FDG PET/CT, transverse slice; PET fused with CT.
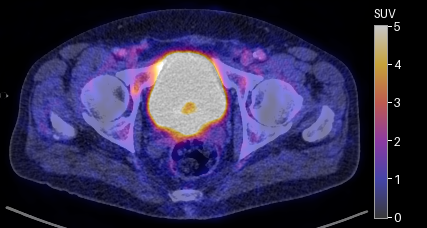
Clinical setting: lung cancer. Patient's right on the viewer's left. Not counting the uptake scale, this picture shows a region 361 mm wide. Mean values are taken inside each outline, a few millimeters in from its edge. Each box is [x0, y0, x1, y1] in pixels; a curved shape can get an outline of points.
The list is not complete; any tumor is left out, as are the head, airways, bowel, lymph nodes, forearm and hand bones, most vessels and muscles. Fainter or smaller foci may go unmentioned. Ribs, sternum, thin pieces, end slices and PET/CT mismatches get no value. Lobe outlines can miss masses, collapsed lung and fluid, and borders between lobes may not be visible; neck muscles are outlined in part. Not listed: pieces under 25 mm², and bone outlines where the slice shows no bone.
Pelvis.
Urinary bladder [148, 53, 225, 131]: peak above SUV 5, the top of the scale. Left femoral artery at [253, 49, 264, 58]. The right femoral artery is at [114, 49, 126, 55]. Left femoral vein: [240, 52, 253, 65]. Right femoral vein: [125, 50, 138, 62]. The left gluteus maximus is at [214, 141, 341, 199], SUVmean 0.6. The right gluteus maximus is at outline 36,138 76,152 112,158 141,175 156,190 158,199 148,202 92,175 45,168 31,152, SUVmean 0.6. The right gluteus medius is at [31, 90, 58, 135], SUVmean 1.0. Right gluteus minimus: [56, 103, 62, 115]. Left iliopsoas, [260, 55, 298, 77], SUVmean 1.1. The right iliopsoas is at [79, 47, 113, 68], SUVmean 0.9. Left hip bone around the acetabulum, outline 211,58 242,72 261,76 259,85 247,92 244,106 260,121 289,126 241,159 243,127 239,99 235,91 223,85, SUVmean 1.2. Right hip bone around the acetabulum outline 165,59 155,82 139,95 132,127 133,151 106,139 88,123 90,116 110,118 122,108 127,92 114,77 117,72 141,69: SUVmean 1.5. The coccyx or lowest sacrum is at [171, 189, 201, 200]. Left femur [250, 78, 304, 126] and [303, 105, 334, 140]: SUVmean 0.7. Right femur, [79, 74, 128, 120] and [51, 112, 74, 137], SUVmean 0.7.